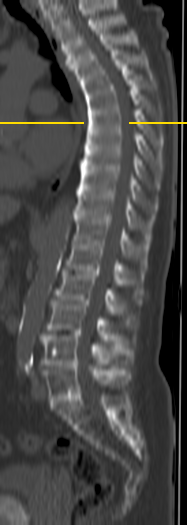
The yellow line on this side view shows where the following axial slice lies.
The slice is at T7.
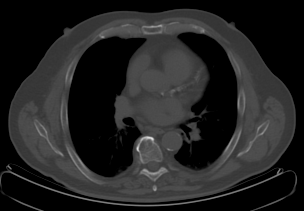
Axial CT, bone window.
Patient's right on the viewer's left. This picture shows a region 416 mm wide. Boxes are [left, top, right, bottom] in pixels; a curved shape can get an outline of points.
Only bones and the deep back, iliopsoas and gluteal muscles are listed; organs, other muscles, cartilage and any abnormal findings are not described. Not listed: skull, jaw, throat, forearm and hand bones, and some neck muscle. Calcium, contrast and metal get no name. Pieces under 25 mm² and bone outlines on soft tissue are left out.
T7 vertebra: [136, 136, 162, 163] and [140, 168, 167, 180]. Left 5th rib at [229, 53, 239, 75]. The left 6th rib is at [238, 92, 244, 115]. Left 7th rib at outline 239,131 238,139 232,151 224,162 216,168 221,163 222,154 234,134. Right 5th rib at [65, 62, 75, 85]. The right 6th rib is at [61, 104, 67, 129]. The right 7th rib is at outline 68,148 74,152 90,172 91,176 101,183 90,180 81,172 70,156. The sternum is at [141, 24, 163, 34]. Left scapula at outline 267,121 268,125 263,133 255,138 246,152 238,156 238,154 245,150 249,142 255,137 258,127. Right scapula at outline 35,121 44,127 48,140 62,155 57,153 48,141 38,132 34,123. Left deep back muscles: [158, 176, 183, 188]. The right deep back muscles are at [126, 177, 150, 189].